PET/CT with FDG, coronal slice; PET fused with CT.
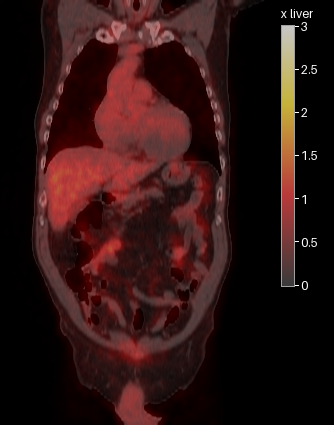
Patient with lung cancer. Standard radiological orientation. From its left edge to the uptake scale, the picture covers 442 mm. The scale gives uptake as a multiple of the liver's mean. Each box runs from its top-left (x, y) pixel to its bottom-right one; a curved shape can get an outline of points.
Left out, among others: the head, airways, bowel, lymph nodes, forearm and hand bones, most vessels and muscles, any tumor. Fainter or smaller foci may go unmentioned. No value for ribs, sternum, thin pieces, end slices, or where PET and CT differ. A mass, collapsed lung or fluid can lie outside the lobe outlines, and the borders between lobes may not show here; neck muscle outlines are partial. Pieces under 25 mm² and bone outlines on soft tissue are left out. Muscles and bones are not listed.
The plane lies in the middle of the trunk.
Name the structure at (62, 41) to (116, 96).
Right upper lobe, mean uptake 0.3 times the liver's.
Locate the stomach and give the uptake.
At (161, 162) to (190, 186) and (114, 194) to (121, 202); mean uptake 0.5 times the liver's.
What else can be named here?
Myocardium: outline (150, 103) (172, 103) (173, 106) (178, 106) (179, 109) (182, 109) (189, 119) (190, 146) (177, 158) (151, 158) (141, 149) (137, 125) (143, 131) (150, 149) (157, 150) (158, 153) (173, 153) (174, 150) (179, 150) (183, 146) (185, 140) (184, 122) (176, 115) (176, 112) (167, 111) (166, 108) (162, 108) (161, 111) (147, 111) (146, 106) (149, 106); mean uptake 0.4 times the liver's
Liver: (46, 147) to (160, 230); here 0.9 times the whole liver's mean
Aorta: (107, 56) to (140, 115); mean uptake 0.9 times the liver's
Gallbladder: (68, 197) to (86, 221); mean uptake 0.8 times the liver's
Right middle lobe: (48, 97) to (102, 152); mean uptake 0.3 times the liver's
Right lower lobe: (46, 153) to (54, 165) and (70, 144) to (80, 146)
Right atrium: (93, 97) to (137, 152); mean uptake 0.7 times the liver's
Portal and splenic vein: (104, 178) to (108, 180)
Pulmonary artery: (133, 81) to (150, 99); mean uptake 0.9 times the liver's
Left lower lobe: (185, 156) to (207, 158) and (210, 159) to (219, 171)
Left upper lobe: (145, 41) to (218, 158); mean uptake 0.2 times the liver's
Pancreas: (121, 187) to (163, 208); mean uptake 0.5 times the liver's
Left ventricle: (137, 109) to (184, 152); mean uptake 0.6 times the liver's